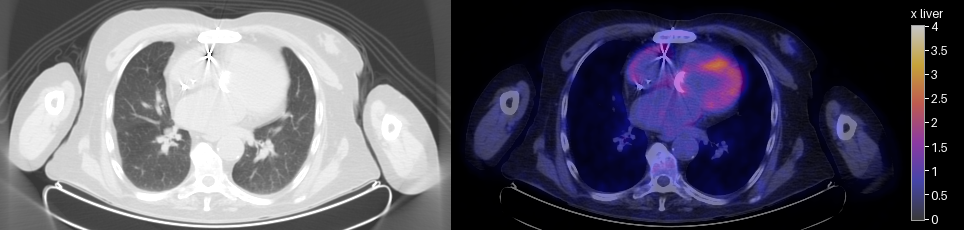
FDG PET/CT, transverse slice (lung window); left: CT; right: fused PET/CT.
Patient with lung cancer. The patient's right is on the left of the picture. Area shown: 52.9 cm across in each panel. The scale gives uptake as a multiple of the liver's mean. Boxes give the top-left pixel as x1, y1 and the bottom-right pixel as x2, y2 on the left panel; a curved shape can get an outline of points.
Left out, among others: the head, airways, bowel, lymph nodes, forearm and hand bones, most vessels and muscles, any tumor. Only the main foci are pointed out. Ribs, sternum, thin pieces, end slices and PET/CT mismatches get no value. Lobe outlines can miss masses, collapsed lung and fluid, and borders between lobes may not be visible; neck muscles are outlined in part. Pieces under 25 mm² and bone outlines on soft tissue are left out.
The slice passes through the chest.
| Structure | Location | Uptake |
|---|---|---|
| lower lobe of the left lung | x1=233 y1=126 x2=310 y2=194 | about 0.4 x liver |
| lower lobe of the right lung | x1=116 y1=121 x2=191 y2=190 | about 0.3 x liver |
| middle lobe of the right lung | x1=112 y1=42 x2=174 y2=129 | about 0.3 x liver |
| upper lobe of the left lung | x1=263 y1=47 x2=315 y2=142 | about 0.3 x liver |
| upper lobe of the right lung | x1=138 y1=42 x2=156 y2=53 | - |
| heart muscle | outline 264,61 275,64 283,71 286,84 278,105 267,113 256,114 249,107 262,105 273,96 276,90 274,75 263,70 245,79 234,71 | about 1.6 x liver |
| left atrium | x1=178 y1=90 x2=247 y2=132 | about 0.9 x liver |
| right atrium | x1=172 y1=51 x2=214 y2=88 | about 0.9 x liver |
| left ventricle | x1=229 y1=71 x2=275 y2=106 | about 1.1 x liver |
| right ventricle | x1=213 y1=45 x2=268 y2=70 | about 0.9 x liver |
| aorta | x1=217 y1=135 x2=243 y2=160 | about 0.8 x liver |
| left paraspinal muscles | x1=211 y1=196 x2=241 y2=210 | about 0.3 x liver |
| right paraspinal muscles | x1=175 y1=195 x2=201 y2=208 | - |
| left humerus | x1=382 y1=115 x2=400 y2=139 | about 0.3 x liver |
| right humerus | x1=45 y1=91 x2=63 y2=114 | about 0.2 x liver |
| left scapula | x1=297 y1=197 x2=303 y2=204 | - |
| sternum | x1=199 y1=28 x2=240 y2=44 | - |
| vertebrae (parts of two levels) | outline 204,146 210,148 220,159 220,183 235,199 218,190 197,190 185,197 178,197 184,188 196,181 194,157 197,150 and x1=205 y1=197 x2=209 y2=209 | about 0.7 x liver |
| right ribs | x1=118 y1=46 x2=140 y2=76 and x1=106 y1=96 x2=111 y2=117 and x1=106 y1=133 x2=113 y2=151 and x1=112 y1=161 x2=122 y2=179 and x1=136 y1=191 x2=172 y2=200 | - |
| left ribs | x1=300 y1=57 x2=317 y2=89 and x1=316 y1=104 x2=322 y2=124 and x1=311 y1=136 x2=319 y2=153 and x1=291 y1=166 x2=308 y2=189 and outline 225,175 231,184 245,194 258,199 269,200 270,202 260,204 240,198 224,183 223,177 | - |